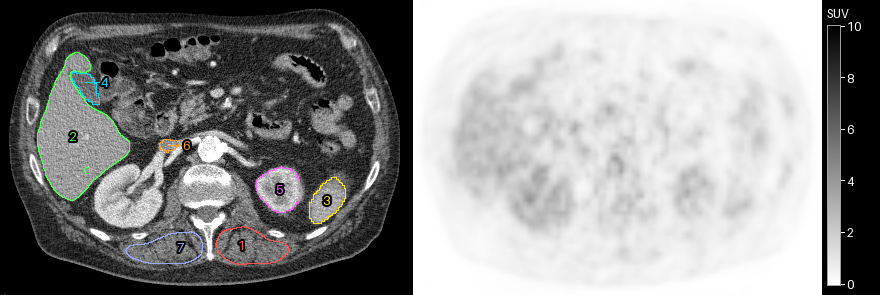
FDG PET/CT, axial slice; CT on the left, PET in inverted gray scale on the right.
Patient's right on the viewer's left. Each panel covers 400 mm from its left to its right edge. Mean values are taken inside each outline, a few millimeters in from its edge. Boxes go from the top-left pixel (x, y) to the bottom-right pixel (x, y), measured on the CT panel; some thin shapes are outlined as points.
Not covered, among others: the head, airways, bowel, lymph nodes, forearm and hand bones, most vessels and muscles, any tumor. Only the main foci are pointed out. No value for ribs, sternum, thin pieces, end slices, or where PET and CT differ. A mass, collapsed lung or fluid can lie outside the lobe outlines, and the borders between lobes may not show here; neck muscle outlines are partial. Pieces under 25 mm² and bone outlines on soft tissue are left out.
Abdominal level.
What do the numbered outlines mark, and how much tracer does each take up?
1: left deep back muscles, SUVmean about 0.7
2: liver, SUVmean about 2.1
3: spleen, SUVmean about 1.6
4: gallbladder, SUVmean about 1.3
5: left kidney, SUVmean about 2.1
6: inferior vena cava
7: right deep back muscles, SUVmean about 0.7
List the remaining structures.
Right kidney: (94, 163) to (162, 227); SUVmean about 2.6
Pancreas: (180, 94) to (207, 124); SUVmean about 2.0
Aorta: (199, 136) to (222, 161); SUVmean about 1.7
Left psoas: (237, 179) to (251, 213)
Right psoas: (166, 187) to (179, 216); SUVmean about 1.1
Vertebrae (parts of two levels): (185, 165) to (228, 181) and (188, 200) to (222, 207) and outline (219, 217) (221, 223) (211, 231) (211, 258) (209, 258) (205, 231) (194, 224) (194, 219) (210, 224) (212, 220)
Right ribs: (26, 101) to (38, 122) and (31, 156) to (42, 184) and (91, 230) to (108, 239) and (134, 234) to (147, 238)
Left ribs: (366, 93) to (379, 110) and (363, 163) to (378, 190) and (306, 228) to (325, 238) and (269, 231) to (282, 236)